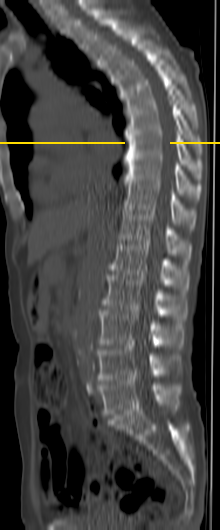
The yellow line on this side view shows where the following axial slice lies.
The slice is at T9.
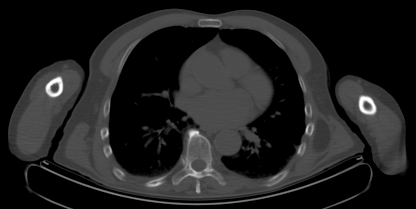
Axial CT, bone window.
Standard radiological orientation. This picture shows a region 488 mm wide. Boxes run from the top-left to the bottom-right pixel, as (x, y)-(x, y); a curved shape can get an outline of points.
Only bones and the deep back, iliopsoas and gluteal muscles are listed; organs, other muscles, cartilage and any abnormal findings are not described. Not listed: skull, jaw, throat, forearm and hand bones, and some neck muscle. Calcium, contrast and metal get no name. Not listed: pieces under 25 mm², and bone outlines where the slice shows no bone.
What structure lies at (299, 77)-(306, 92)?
Left 5th rib.
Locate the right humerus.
At (45, 76)-(63, 98).
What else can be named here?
Right 4th rib: (118, 41)-(137, 73)
Right 7th rib: (104, 145)-(111, 158)
Right 6th rib: (101, 128)-(108, 139)
Sternum: (198, 18)-(221, 26)
Right deep back muscles: (170, 178)-(193, 191)
Right 9th rib: (144, 176)-(166, 186)
T9 vertebra: (172, 131)-(224, 184)
Part of T8: (196, 181)-(199, 192)
Left 4th rib: (268, 35)-(284, 48)
Left humerus: (358, 95)-(376, 115)
Left 8th rib: (297, 143)-(305, 155)
Right 8th rib: (113, 168)-(124, 180)
Left deep back muscles: (202, 178)-(240, 191)
Right 5th rib: (104, 100)-(109, 117)
Left 6th rib: (305, 104)-(311, 117)
Left 7th rib: (305, 123)-(313, 136)
Left 9th rib: (265, 171)-(287, 185)